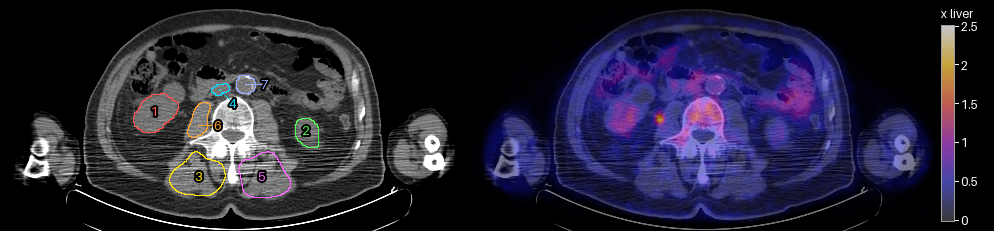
18F-FDG PET/CT, axial view; left: CT; right: fused PET/CT.
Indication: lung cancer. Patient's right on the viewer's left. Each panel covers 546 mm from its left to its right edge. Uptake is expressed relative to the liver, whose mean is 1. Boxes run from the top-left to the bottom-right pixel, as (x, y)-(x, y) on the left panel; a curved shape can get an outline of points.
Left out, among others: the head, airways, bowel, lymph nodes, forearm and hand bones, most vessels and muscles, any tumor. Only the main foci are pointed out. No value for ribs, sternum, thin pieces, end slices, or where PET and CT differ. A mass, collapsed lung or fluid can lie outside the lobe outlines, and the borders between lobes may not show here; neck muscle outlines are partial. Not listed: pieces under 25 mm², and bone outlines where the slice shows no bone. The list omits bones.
The slice passes through the abdomen.
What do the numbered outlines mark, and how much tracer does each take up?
1: right kidney
2: left kidney
3: right deep back muscles, mean uptake 0.3 times the liver's
4: inferior vena cava
5: left deep back muscles, mean uptake 0.3 times the liver's
6: right psoas, mean uptake 0.5 times the liver's
7: aorta, mean uptake 0.8 times the liver's
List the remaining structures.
Left psoas: (253, 101)-(276, 139); mean uptake 0.4 times the liver's